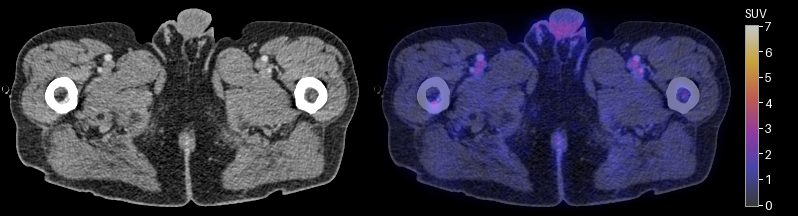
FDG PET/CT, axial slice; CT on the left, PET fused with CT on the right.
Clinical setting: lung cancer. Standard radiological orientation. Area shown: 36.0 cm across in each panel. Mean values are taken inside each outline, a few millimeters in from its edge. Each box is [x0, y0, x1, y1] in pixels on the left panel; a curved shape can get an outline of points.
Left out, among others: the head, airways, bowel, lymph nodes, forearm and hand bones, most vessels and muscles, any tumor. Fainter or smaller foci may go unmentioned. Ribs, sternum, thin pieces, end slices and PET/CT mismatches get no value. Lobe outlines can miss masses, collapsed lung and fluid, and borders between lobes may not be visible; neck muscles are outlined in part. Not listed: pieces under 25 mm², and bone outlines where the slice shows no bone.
Level of the upper thighs, below the pelvic bones.
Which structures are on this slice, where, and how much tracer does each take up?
Anatomy and uptake:
Left gluteus maximus: [226, 125, 319, 187]; mean SUV 0.8
Right gluteus maximus: [49, 130, 154, 187]; mean SUV 0.7
Left femur: [294, 76, 327, 113]; mean SUV 1.0
Right femur: [45, 76, 77, 113]; mean SUV 1.2